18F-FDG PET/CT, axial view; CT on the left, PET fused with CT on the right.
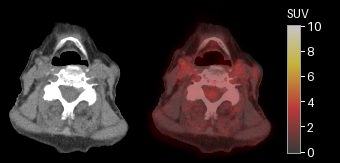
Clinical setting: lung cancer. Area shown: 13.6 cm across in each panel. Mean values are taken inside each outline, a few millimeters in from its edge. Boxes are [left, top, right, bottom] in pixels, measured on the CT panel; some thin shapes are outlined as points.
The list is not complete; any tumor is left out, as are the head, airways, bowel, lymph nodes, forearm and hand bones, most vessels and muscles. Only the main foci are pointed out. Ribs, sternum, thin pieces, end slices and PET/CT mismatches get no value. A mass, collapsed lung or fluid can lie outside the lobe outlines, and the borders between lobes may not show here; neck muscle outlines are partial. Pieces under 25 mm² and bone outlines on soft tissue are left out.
Middle of the neck.
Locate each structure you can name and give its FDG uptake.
Left deep back muscles (part) at [77, 122, 85, 128]. The right deep back muscles (part) are at [46, 120, 53, 125]. Cervical vertebrae (parts of two levels): [67, 66, 78, 69] and outline 61,70 69,75 83,73 88,78 85,81 88,85 95,84 91,87 94,98 77,101 71,110 72,117 62,118 64,106 58,98 44,98 45,88 57,81.